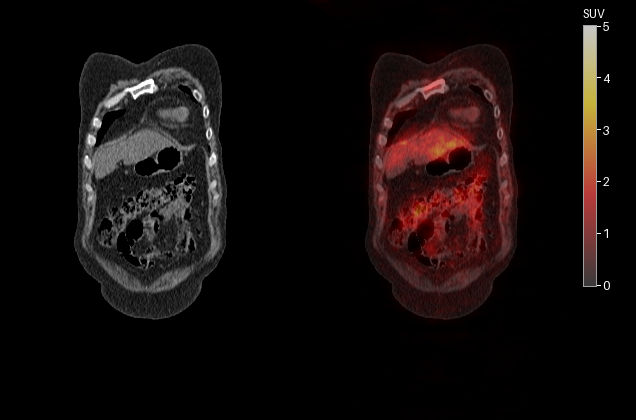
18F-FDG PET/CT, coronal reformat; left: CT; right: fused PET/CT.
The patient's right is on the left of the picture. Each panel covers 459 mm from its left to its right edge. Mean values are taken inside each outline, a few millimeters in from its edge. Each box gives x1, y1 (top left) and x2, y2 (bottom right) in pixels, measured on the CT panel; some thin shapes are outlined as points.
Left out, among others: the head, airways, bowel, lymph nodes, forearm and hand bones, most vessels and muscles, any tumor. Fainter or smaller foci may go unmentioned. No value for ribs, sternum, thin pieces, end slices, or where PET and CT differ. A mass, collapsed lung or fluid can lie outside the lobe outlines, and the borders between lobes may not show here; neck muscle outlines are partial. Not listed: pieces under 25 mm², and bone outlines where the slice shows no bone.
The plane lies in the front part of the trunk.
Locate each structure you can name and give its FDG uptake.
| Structure | Location | Uptake |
|---|---|---|
| liver | x1=93 y1=129 x2=172 y2=177 | SUVmean 1.6 |
| right middle lobe | outline 117,111 123,111 123,113 114,117 109,122 106,130 96,143 98,131 101,128 105,114 | - |
| left upper lobe | x1=179 y1=86 x2=192 y2=98 | - |
| stomach | x1=134 y1=144 x2=182 y2=177 | SUVmean 0.4, well below the liver |
| myocardium | x1=177 y1=107 x2=188 y2=121 | - |
| right ventricle | x1=156 y1=105 x2=177 y2=121 | - |
| sternum | x1=129 y1=79 x2=154 y2=98 | - |
| right rib | x1=88 y1=135 x2=90 y2=143 | - |
| left ribs | x1=194 y1=90 x2=200 y2=98 and x1=203 y1=107 x2=208 y2=117 and x1=206 y1=129 x2=210 y2=138 and x1=211 y1=154 x2=214 y2=160 | - |